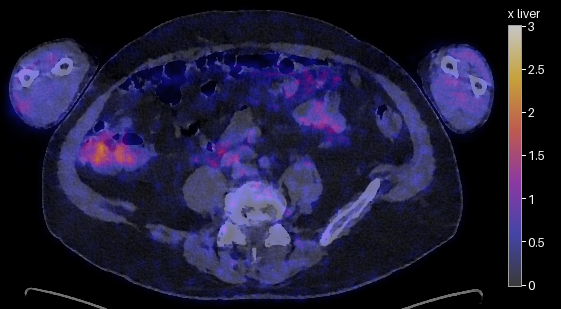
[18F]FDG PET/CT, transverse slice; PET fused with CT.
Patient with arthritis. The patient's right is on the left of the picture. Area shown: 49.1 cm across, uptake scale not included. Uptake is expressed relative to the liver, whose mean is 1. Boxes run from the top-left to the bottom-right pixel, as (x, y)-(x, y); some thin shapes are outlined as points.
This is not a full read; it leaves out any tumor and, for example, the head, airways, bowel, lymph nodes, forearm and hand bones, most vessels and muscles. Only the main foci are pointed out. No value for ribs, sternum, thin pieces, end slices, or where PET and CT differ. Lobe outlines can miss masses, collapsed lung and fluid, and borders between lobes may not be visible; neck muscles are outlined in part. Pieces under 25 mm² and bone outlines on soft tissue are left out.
Level of the iliac crests.
| Structure | Location | Uptake |
|---|---|---|
| left common iliac artery | (259, 156)-(270, 169) | - |
| right common iliac artery | (222, 146)-(256, 165) | mean uptake 0.8 times the liver's |
| left common iliac vein | (243, 162)-(256, 175) | - |
| right common iliac vein | (231, 164)-(244, 180) | - |
| left deep back muscles | (260, 241)-(321, 282) | mean uptake 0.3 times the liver's |
| right deep back muscles | (185, 236)-(246, 280) | mean uptake 0.4 times the liver's |
| left psoas | (283, 164)-(319, 208) | mean uptake 0.3 times the liver's |
| right psoas | (187, 167)-(226, 212) | mean uptake 0.3 times the liver's |
| left ilium | outline (375, 177) (380, 178) (380, 185) (373, 199) (359, 216) (342, 227) (328, 245) (321, 246) (324, 229) (363, 194) | mean uptake 0.4 times the liver's |
| vertebrae (parts of two levels) | (226, 181)-(286, 214) and (217, 214)-(248, 245) and (269, 224)-(290, 243) and (225, 231)-(242, 243) and (266, 235)-(285, 246) | mean uptake 0.6 times the liver's |